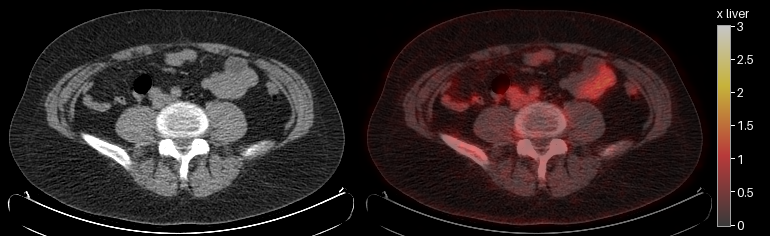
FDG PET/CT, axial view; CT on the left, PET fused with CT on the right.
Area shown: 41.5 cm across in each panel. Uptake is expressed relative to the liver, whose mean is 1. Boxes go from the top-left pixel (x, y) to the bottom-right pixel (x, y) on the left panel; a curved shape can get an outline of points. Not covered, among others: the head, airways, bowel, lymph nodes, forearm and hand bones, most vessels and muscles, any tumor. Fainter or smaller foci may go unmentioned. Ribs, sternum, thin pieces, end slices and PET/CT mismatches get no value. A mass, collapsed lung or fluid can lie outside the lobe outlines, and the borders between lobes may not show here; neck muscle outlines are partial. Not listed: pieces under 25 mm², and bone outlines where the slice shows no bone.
Lower abdomen, at the iliac crests.
Anatomy and uptake:
Left common iliac artery: (170, 87) to (181, 97)
Right iliac artery: (149, 88) to (161, 98)
Left common iliac vein: (164, 96) to (175, 102)
Right common iliac vein: (152, 97) to (165, 108)
Left deep back muscles: (191, 157) to (240, 195); mean uptake 0.3 times the liver's
Right deep back muscles: (132, 156) to (177, 193); mean uptake 0.3 times the liver's
Left psoas: (206, 102) to (244, 139); mean uptake 0.3 times the liver's
Right psoas: (117, 107) to (154, 141); mean uptake 0.3 times the liver's
Left ilium: (247, 147) to (256, 154)
Right ilium: outline (83, 135) (121, 149) (128, 157) (129, 164) (124, 166) (93, 147); mean uptake 0.8 times the liver's
Vertebrae (parts of two levels): (157, 103) to (207, 130) and (159, 139) to (171, 153) and (193, 139) to (208, 152) and (164, 145) to (178, 158) and outline (195, 145) (203, 149) (204, 152) (197, 153) (188, 160) (186, 175) (182, 177) (180, 175) (182, 158)